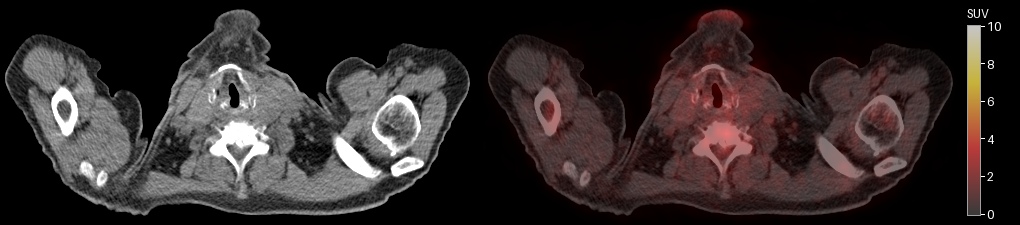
PET/CT with FDG, axial view; left: CT; right: fused PET/CT.
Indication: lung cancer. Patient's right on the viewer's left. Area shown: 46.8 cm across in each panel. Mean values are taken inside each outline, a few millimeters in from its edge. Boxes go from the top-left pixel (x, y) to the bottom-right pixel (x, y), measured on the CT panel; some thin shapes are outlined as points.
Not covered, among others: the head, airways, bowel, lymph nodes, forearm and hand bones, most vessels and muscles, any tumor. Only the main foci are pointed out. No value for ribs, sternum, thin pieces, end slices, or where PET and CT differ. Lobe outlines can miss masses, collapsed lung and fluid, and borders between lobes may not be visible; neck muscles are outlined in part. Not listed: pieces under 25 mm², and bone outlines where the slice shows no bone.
Level of the lower cervical spine.
Left deep back muscles (part) (249, 158) to (277, 188): SUVmean about 1.1. Right deep back muscles (part), (200, 160) to (231, 185), SUVmean about 0.9. Left clavicle outline (335, 137) (342, 139) (379, 172) (367, 176) (350, 167) (339, 154): SUVmean about 0.8. Right clavicle at (97, 172) to (106, 185). Left humerus (372, 94) to (420, 152): SUVmean about 0.8. Right humerus (52, 86) to (77, 136): SUVmean about 1.3. Left scapula, (391, 152) to (421, 176), SUVmean about 0.7. Right scapula: (79, 163) to (93, 177). Cervical vertebrae (parts of two levels) outline (231, 125) (251, 126) (255, 131) (263, 126) (262, 133) (268, 137) (261, 139) (257, 131) (254, 144) (225, 143) (228, 153) (238, 163) (251, 149) (260, 151) (243, 165) (240, 176) (227, 157) (212, 153) (214, 145) (208, 140) (220, 140) (223, 135) (218, 129) (223, 131) and (252, 143) to (268, 151): SUVmean about 2.4.